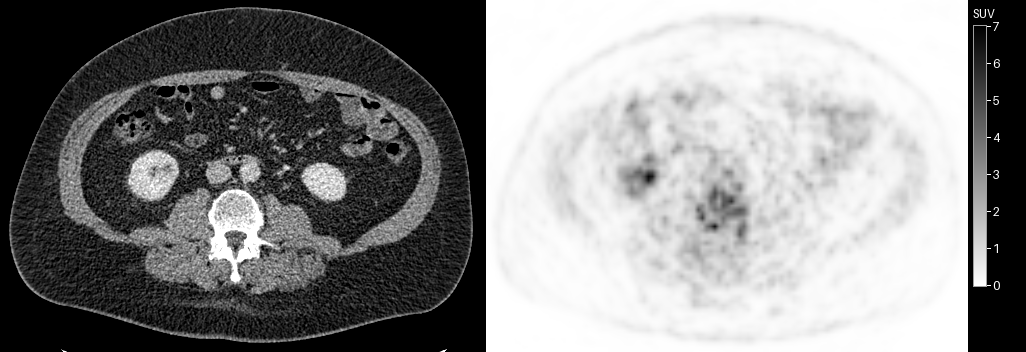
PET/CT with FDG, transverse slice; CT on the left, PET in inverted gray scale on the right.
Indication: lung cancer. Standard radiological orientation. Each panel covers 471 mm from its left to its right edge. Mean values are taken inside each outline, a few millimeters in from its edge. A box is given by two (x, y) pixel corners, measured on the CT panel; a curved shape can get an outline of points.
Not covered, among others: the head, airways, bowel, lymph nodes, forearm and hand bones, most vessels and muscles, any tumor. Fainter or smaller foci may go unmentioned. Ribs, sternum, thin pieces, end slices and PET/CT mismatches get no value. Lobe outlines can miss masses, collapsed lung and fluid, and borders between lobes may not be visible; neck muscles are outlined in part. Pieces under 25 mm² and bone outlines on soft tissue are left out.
Abdominal level.
Left kidney at (302, 163)-(345, 200). Right kidney (129, 150)-(178, 200): mean SUV 2.8. The aorta is at (239, 161)-(260, 182), mean SUV 1.8. IVC (206, 161)-(231, 183): mean SUV 1.4. Left paraspinal muscles (244, 249)-(317, 291): mean SUV 0.8. The right paraspinal muscles are at (150, 247)-(228, 288), mean SUV 1.0. Left psoas muscle (264, 195)-(308, 239): mean SUV 1.1. Right psoas muscle (169, 190)-(209, 237): mean SUV 1.2. Vertebrae (parts of two levels) (208, 189)-(273, 259) and (219, 246)-(232, 259) and (237, 248)-(250, 261) and (231, 265)-(238, 281): mean SUV 3.2.
Increased uptake in or close to the right kidney lies at (156, 171)-(168, 183); SUV up to 6.8 here.